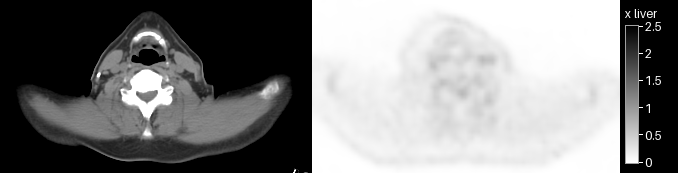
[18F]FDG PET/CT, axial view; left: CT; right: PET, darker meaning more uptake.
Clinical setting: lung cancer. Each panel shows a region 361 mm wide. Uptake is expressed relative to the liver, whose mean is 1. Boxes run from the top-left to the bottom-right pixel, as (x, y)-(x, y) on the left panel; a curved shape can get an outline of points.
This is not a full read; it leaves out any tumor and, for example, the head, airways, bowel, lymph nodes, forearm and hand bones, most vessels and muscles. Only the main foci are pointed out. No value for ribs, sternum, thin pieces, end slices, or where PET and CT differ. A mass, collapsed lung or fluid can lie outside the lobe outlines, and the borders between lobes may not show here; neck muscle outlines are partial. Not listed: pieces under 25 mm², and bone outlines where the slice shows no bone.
The slice passes through the middle of the neck.
Left paraspinal muscles (part), (154, 107)-(177, 133), about 0.3 x liver. The right paraspinal muscles (part) are at (117, 108)-(138, 131), about 0.3 x liver. The left clavicle is at (262, 87)-(274, 95). Cervical vertebrae (parts of two levels), (134, 70)-(159, 86) and (121, 77)-(172, 118), about 0.4 x liver.